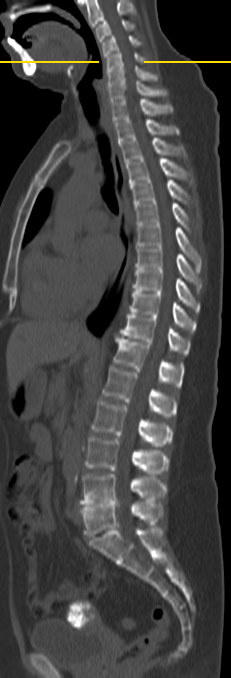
The yellow line on this side view shows where the following axial slice lies.
The line runs through the body of C5.
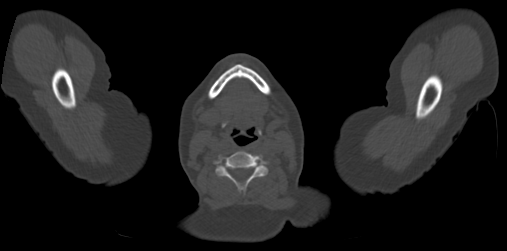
Axial CT, bone window.
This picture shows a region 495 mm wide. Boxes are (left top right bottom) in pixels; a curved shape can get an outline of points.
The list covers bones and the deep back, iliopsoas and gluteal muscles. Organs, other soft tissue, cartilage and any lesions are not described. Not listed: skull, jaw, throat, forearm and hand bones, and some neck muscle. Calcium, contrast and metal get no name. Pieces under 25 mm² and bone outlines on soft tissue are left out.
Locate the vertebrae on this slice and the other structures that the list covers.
| Structure | Location |
|---|---|
| C5 vertebra | (214 151 267 193) |
| left humerus | (415 74 442 121) |
| right humerus | (51 66 75 110) |
| left deep back muscles (part) | (249 181 265 197) |